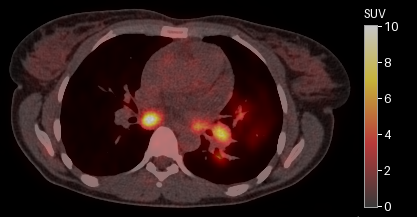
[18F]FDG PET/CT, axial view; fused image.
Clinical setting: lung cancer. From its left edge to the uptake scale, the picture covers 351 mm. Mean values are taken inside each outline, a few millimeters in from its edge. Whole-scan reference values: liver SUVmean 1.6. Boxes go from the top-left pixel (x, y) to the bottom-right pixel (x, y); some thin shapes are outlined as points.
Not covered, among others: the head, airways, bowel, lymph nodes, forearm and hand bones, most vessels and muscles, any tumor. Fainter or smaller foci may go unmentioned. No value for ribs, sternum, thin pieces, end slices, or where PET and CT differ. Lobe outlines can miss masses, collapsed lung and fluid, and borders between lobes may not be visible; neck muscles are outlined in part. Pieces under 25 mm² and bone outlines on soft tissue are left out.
Chest.
Left lower lobe, (185, 136) to (275, 182), SUVmean about 0.7, below the liver. Right lower lobe (60, 95) to (152, 175): SUVmean about 0.5, well below the liver. Right middle lobe, (65, 55) to (144, 109), SUVmean about 0.5, well below the liver. Left upper lobe, (205, 36) to (281, 148) and (222, 118) to (231, 126), SUVmean about 0.7, below the liver. Right upper lobe (91, 35) to (170, 62): SUVmean about 0.5, well below the liver. Left atrium: (176, 103) to (185, 111). Right atrium: (143, 55) to (159, 78). Aorta, (157, 59) to (190, 89) and (179, 130) to (199, 151), SUVmean about 1.3, below the liver. Junction of the right ventricular outflow tract and the main pulmonary artery, (194, 49) to (221, 83), SUVmean about 1.1, below the liver. Pulmonary artery at (220, 133) to (229, 145). Left deep back muscles, (165, 175) to (205, 197), SUVmean about 0.6. Right deep back muscles (120, 172) to (156, 195): SUVmean about 0.8. Left scapula at (284, 141) to (303, 167). The right scapula is at (35, 126) to (53, 154). Sternum at (160, 26) to (189, 37). The vertebrae (parts of two levels) are at (148, 128) to (177, 159) and (148, 163) to (154, 168) and (146, 168) to (177, 180). Right ribs: (91, 32) to (115, 51) and (59, 78) to (67, 100) and (54, 121) to (59, 140) and (131, 153) to (148, 171) and (62, 155) to (72, 168) and (82, 175) to (98, 185). The left ribs are at (233, 36) to (266, 63) and (277, 87) to (286, 112) and (277, 133) to (284, 154) and (177, 155) to (192, 176) and (257, 167) to (269, 183) and (225, 186) to (247, 195).
There is a focus of increased uptake in the chest, near the midline, next to the right lower lobe and the spine (peak over SUV 10, where the scale ends), at (139, 108) to (163, 129). There is a focus of increased uptake in the chest, left of the midline, next to the left upper lobe and the aorta (peak SUV 8.0 in this picture), at (190, 118) to (233, 142). Focal uptake in the left lung field, in or next to the left lower lobe, at (212, 147) to (226, 163): peak SUV 5.0 in this picture. Focal uptake in the left lung field, in or next to the left upper lobe, at (234, 104) to (248, 123): peak SUV 4.3 in this picture.